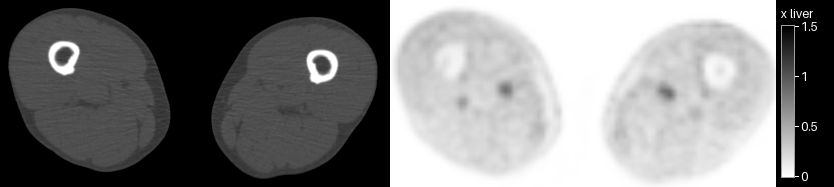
[18F]FDG PET/CT, axial view (bone window); CT on the left, PET in inverted gray scale on the right.
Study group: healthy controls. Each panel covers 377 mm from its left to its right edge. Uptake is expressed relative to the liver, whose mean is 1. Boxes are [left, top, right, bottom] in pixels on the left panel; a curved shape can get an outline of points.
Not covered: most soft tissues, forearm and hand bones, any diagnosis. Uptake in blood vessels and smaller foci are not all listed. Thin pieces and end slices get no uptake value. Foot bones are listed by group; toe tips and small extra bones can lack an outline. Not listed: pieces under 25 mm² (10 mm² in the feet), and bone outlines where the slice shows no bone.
Thighs.
| Structure | Location | Uptake |
|---|---|---|
| left femur | [305, 48, 338, 84] | about 0.1 x liver |
| right femur | [47, 40, 80, 76] | about 0.1 x liver |